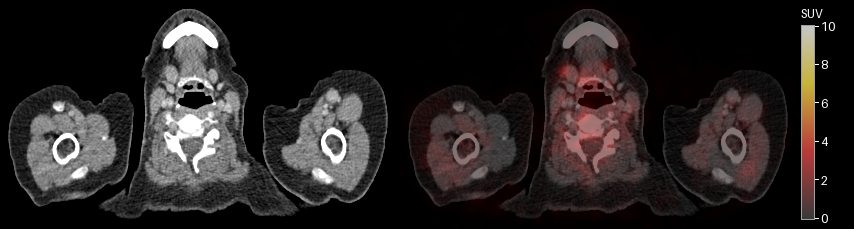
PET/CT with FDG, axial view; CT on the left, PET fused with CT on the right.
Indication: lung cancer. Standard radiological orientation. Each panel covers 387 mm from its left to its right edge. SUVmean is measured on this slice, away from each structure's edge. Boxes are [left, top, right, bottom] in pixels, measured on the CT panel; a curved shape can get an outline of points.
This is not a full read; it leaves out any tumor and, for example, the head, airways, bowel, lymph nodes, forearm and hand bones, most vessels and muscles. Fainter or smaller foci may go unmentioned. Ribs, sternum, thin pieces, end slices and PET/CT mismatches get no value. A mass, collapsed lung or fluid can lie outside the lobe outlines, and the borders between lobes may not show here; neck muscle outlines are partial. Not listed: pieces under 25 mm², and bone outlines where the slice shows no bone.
Level of the middle cervical spine.
| Structure | Location | Uptake |
|---|---|---|
| left deep back muscles (part) | [201, 158, 223, 177] | SUVmean about 0.6 |
| right deep back muscles (part) | [161, 157, 183, 177] | SUVmean about 0.7 |
| left humerus | [321, 128, 345, 164] | SUVmean about 0.4 |
| right humerus | [52, 133, 78, 165] | SUVmean about 0.7 |
| left scapula | [315, 170, 332, 183] | - |
| right scapula | [70, 168, 86, 179] | - |
| cervical vertebrae (parts of two levels) | [165, 114, 217, 131] and outline 213,129 218,132 218,137 213,137 213,142 208,143 206,146 207,149 213,149 213,153 198,158 195,164 198,169 196,171 193,163 194,155 204,148 204,138 and [164, 132, 186, 160] and [178, 132, 184, 137] | - |